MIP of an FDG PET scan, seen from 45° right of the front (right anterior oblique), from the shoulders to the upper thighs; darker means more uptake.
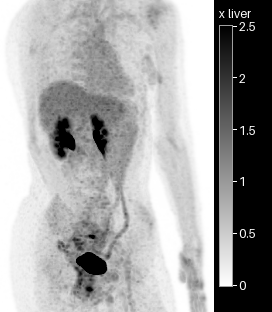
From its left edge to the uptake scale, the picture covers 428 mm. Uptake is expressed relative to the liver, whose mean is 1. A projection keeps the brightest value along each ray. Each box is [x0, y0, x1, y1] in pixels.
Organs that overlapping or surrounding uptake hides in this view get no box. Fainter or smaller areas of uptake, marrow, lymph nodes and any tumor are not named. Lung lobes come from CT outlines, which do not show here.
The liver is at [38, 75, 138, 141], projected value about 1.2 x the liver's mean. The left kidney is at [87, 106, 119, 159], peak above 2.5 times the liver's mean, the top of the scale. The right kidney is at [47, 111, 80, 165], peak above 2.5 times the liver's mean, the top of the scale. Urinary bladder, [74, 250, 113, 277], peak above 2.5 times the liver's mean, the top of the scale.
Further increased uptake at [84, 285, 94, 292] and [87, 234, 96, 239] (brightest of these: peak above 2.5 times the liver's mean, the top of the scale) lies outside the named organs, though on this projection it may overlap them.